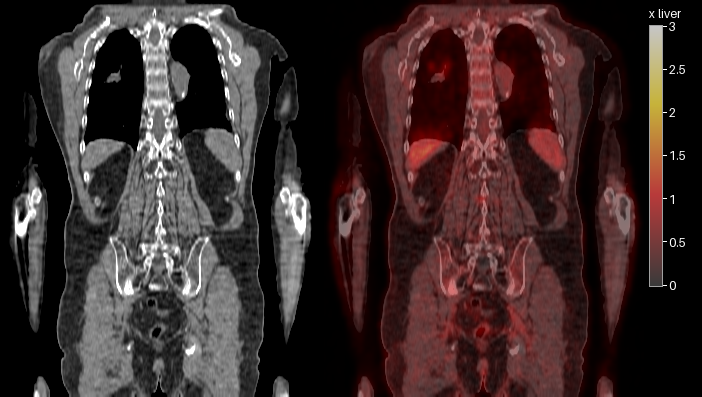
[18F]FDG PET/CT, coronal view; CT on the left, PET fused with CT on the right.
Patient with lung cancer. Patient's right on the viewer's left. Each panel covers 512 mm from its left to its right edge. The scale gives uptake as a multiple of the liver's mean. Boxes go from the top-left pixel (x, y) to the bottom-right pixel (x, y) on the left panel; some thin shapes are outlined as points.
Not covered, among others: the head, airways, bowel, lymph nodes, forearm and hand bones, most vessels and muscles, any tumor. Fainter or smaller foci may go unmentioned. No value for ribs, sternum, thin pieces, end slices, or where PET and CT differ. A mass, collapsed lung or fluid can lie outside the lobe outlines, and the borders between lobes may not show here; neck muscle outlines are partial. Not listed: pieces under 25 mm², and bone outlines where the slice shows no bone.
The plane lies in the back part of the trunk.
[{"structure": "liver", "location": "(84, 141) to (122, 168)", "uptake": "here 1.1 times the whole liver's mean"}, {"structure": "lower lobe of the left lung", "location": "(171, 34) to (230, 133)", "uptake": "about 0.3 x liver"}, {"structure": "lower lobe of the right lung", "location": "(85, 44) to (142, 149) and (114, 66) to (118, 71)", "uptake": "about 0.4 x liver"}, {"structure": "upper lobe of the left lung", "location": "(178, 25) to (214, 52)"}, {"structure": "upper lobe of the right lung", "location": "(93, 31) to (135, 77)", "uptake": "about 0.3 x liver"}, {"structure": "spleen", "location": "(205, 128) to (238, 171)", "uptake": "about 0.8 x liver"}, {"structure": "aorta", "location": "(171, 63) to (189, 99)", "uptake": "about 0.7 x liver"}, {"structure": "left paraspinal muscles", "location": "(165, 166) to (197, 243) and (158, 9) to (173, 24)", "uptake": "about 0.4 x liver"}, {"structure": "right paraspinal muscles", "location": "(119, 175) to (155, 249) and (135, 9) to (150, 24)", "uptake": "about 0.4 x liver"}, {"structure": "left gluteus maximus", "location": "(185, 269) to (241, 396)", "uptake": "about 0.3 x liver"}, {"structure": "right gluteus maximus", "location": "(79, 266) to (131, 393)", "uptake": "about 0.4 x liver"}, {"structure": "left gluteus medius", "location": "(202, 244) to (220, 283)", "uptake": "about 0.3 x liver"}, {"structure": "right gluteus medius", "location": "(100, 244) to (114, 277)", "uptake": "about 0.4 x liver"}, {"structure": "left iliac bone", "location": "(185, 238) to (208, 296)", "uptake": "about 0.5 x liver"}, {"structure": "left ischium", "location": "(185, 344) to (195, 355)"}, {"structure": "right iliac bone", "location": "(110, 238) to (133, 293)", "uptake": "about 0.6 x liver"}, {"structure": "sacrum", "location": "(129, 253) to (186, 293) and (140, 244) to (143, 252) and (177, 247) to (179, 252)", "uptake": "about 0.3 x liver"}, {"structure": "left humerus", "location": "(280, 188) to (290, 208)"}, {"structure": "right humerus", "location": "(29, 188) to (40, 208)"}, {"structure": "left scapula", "location": "outline (215, 9) (219, 9) (219, 12) (216, 15) (210, 15) (208, 21) (215, 22) (220, 28) (224, 28) (223, 33) (226, 34) (230, 41) (230, 52) (238, 56) (239, 65) (234, 65) (231, 62) (229, 58) (230, 47) (226, 38) (223, 37) (222, 31) (214, 27) (213, 24) (208, 24) (206, 16) (201, 15) (201, 13) (214, 13)"}, {"structure": "right scapula", "location": "outline (107, 16) (109, 24) (105, 30) (99, 30) (93, 40) (89, 40) (86, 44) (80, 74) (79, 77) (75, 77) (75, 63) (81, 62) (86, 41) (90, 34) (103, 24)"}, {"structure": "vertebrae (parts of 15 levels)", "location": "(152, 9) to (155, 18) and (144, 19) to (164, 27) and (144, 28) to (149, 37) and (159, 28) to (164, 43) and (145, 44) to (165, 58) and (146, 59) to (166, 71) and (146, 72) to (167, 87) and (146, 88) to (169, 102) and (147, 103) to (170, 115) and (147, 119) to (152, 127) and (165, 119) to (170, 127) and (144, 131) to (173, 158) and (169, 150) to (179, 162) and (142, 153) to (149, 165) and (155, 163) to (166, 177) and (144, 172) to (148, 177) and (173, 172) to (176, 177) and (157, 181) to (164, 196) and (157, 200) to (162, 215) and (155, 219) to (165, 233) and (143, 238) to (175, 252)", "uptake": "about 0.7 x liver"}, {"structure": "right ribs", "location": "(131, 28) to (140, 37) and (141, 38) to (144, 49) and (94, 41) to (103, 52) and (89, 63) to (93, 71) and (86, 78) to (90, 87) and (84, 97) to (88, 108) and (144, 100) to (145, 108) and (82, 116) to (85, 127) and (80, 141) to (84, 152) and (138, 141) to (142, 149) and (84, 172) to (88, 180)"}, {"structure": "left ribs", "location": "outline (185, 19) (198, 19) (199, 22) (205, 22) (205, 24) (208, 25) (208, 27) (211, 28) (211, 30) (209, 30) (208, 27) (204, 27) (203, 24) (188, 24) (188, 22) (185, 21) and (165, 28) to (176, 37) and (213, 38) to (220, 49) and (165, 41) to (167, 49) and (218, 56) to (224, 65) and (222, 69) to (227, 80) and (225, 88) to (229, 99) and (229, 109) to (233, 121) and (172, 119) to (176, 127) and (235, 134) to (238, 146) and (176, 141) to (181, 149) and (237, 172) to (239, 180)"}]